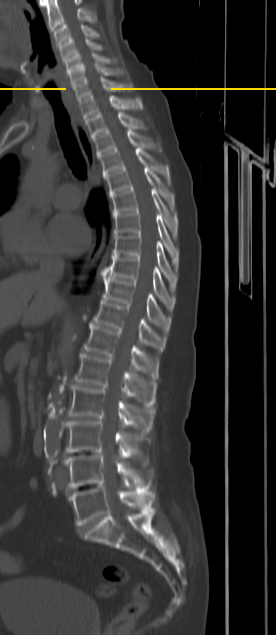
The yellow line on this side view shows where the following axial slice lies.
The line runs through the body of C7.
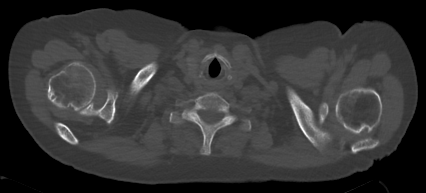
Axial CT, bone window.
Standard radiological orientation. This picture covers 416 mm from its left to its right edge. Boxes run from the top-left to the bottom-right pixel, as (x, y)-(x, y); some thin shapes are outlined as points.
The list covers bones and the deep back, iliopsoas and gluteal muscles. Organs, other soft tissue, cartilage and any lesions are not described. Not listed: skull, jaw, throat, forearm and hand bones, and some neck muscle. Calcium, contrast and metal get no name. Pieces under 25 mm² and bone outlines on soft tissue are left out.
The C7 vertebra is at outline (207, 93) (216, 93) (229, 106) (227, 112) (198, 109) (196, 113) (205, 123) (217, 123) (227, 115) (236, 118) (213, 134) (210, 151) (203, 154) (201, 128) (182, 114) (184, 109) (193, 108) (193, 100) and (175, 101)-(187, 106). Part of T1: (170, 113)-(180, 123) and (242, 120)-(249, 129). The left clavicle is at outline (290, 91) (311, 110) (318, 124) (333, 135) (333, 140) (323, 149) (314, 145) (300, 127). Right clavicle: (129, 63)-(155, 96). Left humerus: (335, 87)-(382, 135). Right humerus at (47, 62)-(96, 111). Left scapula at (351, 134)-(377, 152) and (317, 104)-(328, 126). Right scapula: (77, 89)-(116, 123) and (54, 122)-(77, 144). Left deep back muscles at (214, 129)-(244, 154). The right deep back muscles are at (171, 124)-(199, 151).